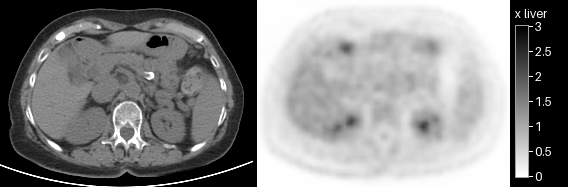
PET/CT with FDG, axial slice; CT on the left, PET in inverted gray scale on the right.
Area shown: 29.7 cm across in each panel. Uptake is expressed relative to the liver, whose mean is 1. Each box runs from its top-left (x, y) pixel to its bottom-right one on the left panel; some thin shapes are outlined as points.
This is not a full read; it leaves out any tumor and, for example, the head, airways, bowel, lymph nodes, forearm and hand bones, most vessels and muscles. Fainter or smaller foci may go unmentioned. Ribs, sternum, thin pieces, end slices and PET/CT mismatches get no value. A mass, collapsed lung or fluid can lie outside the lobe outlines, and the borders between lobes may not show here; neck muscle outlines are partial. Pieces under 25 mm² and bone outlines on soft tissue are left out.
Abdomen.
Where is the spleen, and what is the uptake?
At (191, 75) to (222, 142); mean uptake 0.8 times the liver's.
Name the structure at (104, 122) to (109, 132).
Right psoas.
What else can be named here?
Liver: (32, 45) to (91, 138) and (107, 30) to (150, 49); mean uptake on this slice 1.0 times the whole liver's mean
Right deep back muscles: (73, 147) to (122, 164); mean uptake 0.6 times the liver's
Right ribs: (56, 33) to (63, 39) and (38, 50) to (46, 61) and (30, 74) to (34, 86) and (26, 107) to (33, 123) and (48, 140) to (59, 150)
Aorta: (124, 82) to (140, 99); mean uptake 0.9 times the liver's
Left adrenal gland: (156, 94) to (159, 102)
Pancreas: (90, 52) to (152, 78) and (162, 86) to (173, 99); mean uptake 0.7 times the liver's
Right kidney: (67, 109) to (104, 142); mean uptake 1.4 times the liver's
Left deep back muscles: (131, 146) to (177, 165); mean uptake 0.5 times the liver's
Stomach: (135, 34) to (186, 81); mean uptake 1.0 times the liver's
Gallbladder: (60, 47) to (68, 52)
Left ribs: (211, 57) to (218, 66) and (220, 79) to (226, 89) and (219, 107) to (225, 123) and (192, 142) to (204, 150)
Left kidney: (151, 109) to (184, 142); mean uptake 1.2 times the liver's
Inferior vena cava: (91, 78) to (117, 102); mean uptake 0.8 times the liver's
Vertebra: (102, 102) to (147, 149); mean uptake 0.9 times the liver's
Increased uptake in or close to the left kidney lies at (164, 123) to (169, 128); peak uptake 2.3 times the liver's mean. On PET there is increased uptake at (91, 119) to (95, 123), in or next to the right kidney (peak uptake 2.2 times the liver's mean).